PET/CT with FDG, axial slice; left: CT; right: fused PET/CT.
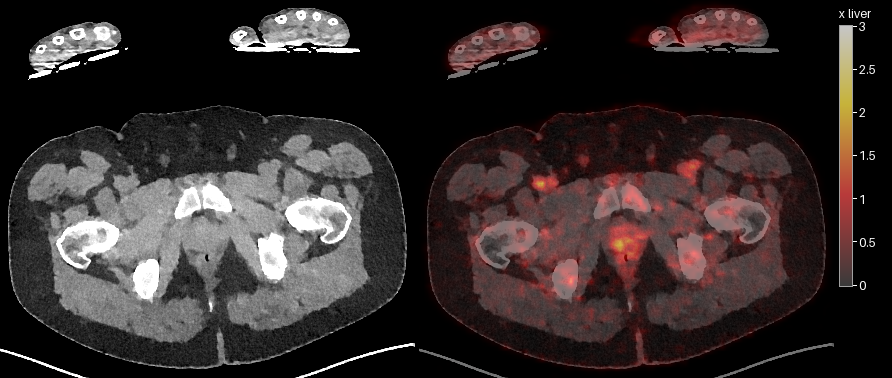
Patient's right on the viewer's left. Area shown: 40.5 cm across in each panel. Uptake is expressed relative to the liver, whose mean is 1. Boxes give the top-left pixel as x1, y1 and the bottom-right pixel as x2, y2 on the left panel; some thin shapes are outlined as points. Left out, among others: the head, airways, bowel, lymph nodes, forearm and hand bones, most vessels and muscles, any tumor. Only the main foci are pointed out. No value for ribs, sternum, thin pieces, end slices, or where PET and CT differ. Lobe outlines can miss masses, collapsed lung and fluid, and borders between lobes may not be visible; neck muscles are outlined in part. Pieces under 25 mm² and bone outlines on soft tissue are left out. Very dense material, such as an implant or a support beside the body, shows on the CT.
The slice passes through the pelvis.
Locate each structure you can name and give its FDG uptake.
On this slice:
Left femoral vein: x1=259 y1=163 x2=271 y2=175
Right femoral vein: x1=129 y1=179 x2=134 y2=187
Left gluteus maximus: x1=229 y1=240 x2=362 y2=327; mean uptake 0.2 times the liver's
Right gluteus maximus: x1=56 y1=266 x2=198 y2=339; mean uptake 0.2 times the liver's
Left iliopsoas: x1=284 y1=170 x2=311 y2=193; mean uptake 0.2 times the liver's
Right iliopsoas: x1=95 y1=190 x2=117 y2=216; mean uptake 0.3 times the liver's
Left ischium: x1=259 y1=236 x2=285 y2=280; mean uptake 0.6 times the liver's
Left pubic bone: x1=202 y1=182 x2=230 y2=214; mean uptake 0.8 times the liver's
Right ischium: x1=133 y1=261 x2=158 y2=300; mean uptake 0.5 times the liver's
Right hip bone: x1=174 y1=187 x2=199 y2=220; mean uptake 0.3 times the liver's
Left femur: x1=286 y1=198 x2=352 y2=243; mean uptake 0.3 times the liver's
Right femur: x1=56 y1=219 x2=118 y2=267; mean uptake 0.2 times the liver's